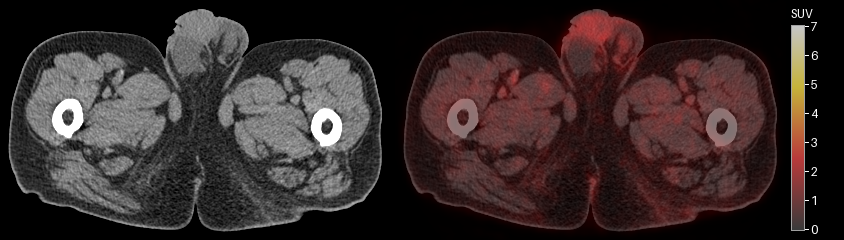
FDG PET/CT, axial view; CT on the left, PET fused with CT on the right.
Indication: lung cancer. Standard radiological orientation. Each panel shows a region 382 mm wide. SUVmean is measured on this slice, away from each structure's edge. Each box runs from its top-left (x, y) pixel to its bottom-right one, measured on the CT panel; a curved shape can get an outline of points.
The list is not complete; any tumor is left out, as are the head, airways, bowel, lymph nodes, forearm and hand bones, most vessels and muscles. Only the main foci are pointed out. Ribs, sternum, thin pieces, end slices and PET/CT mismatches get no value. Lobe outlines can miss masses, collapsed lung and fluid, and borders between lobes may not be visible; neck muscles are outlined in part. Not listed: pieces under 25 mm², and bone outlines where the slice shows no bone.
Level of the upper thighs, below the pelvic bones.
[{"structure": "left gluteus maximus", "location": "(311, 166) to (341, 193)", "uptake": "SUVmean about 0.5"}, {"structure": "right gluteus maximus", "location": "(54, 154) to (116, 196)", "uptake": "SUVmean about 0.6"}, {"structure": "left femur", "location": "(311, 108) to (341, 146)", "uptake": "SUVmean about 0.5"}, {"structure": "right femur", "location": "(52, 98) to (82, 137)", "uptake": "SUVmean about 0.6"}]